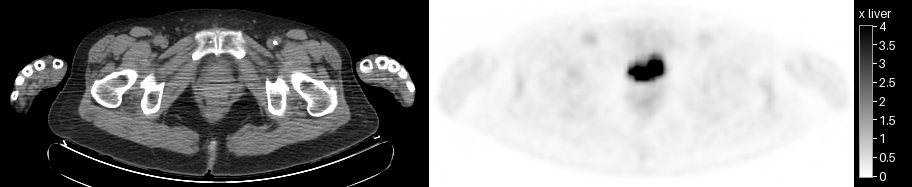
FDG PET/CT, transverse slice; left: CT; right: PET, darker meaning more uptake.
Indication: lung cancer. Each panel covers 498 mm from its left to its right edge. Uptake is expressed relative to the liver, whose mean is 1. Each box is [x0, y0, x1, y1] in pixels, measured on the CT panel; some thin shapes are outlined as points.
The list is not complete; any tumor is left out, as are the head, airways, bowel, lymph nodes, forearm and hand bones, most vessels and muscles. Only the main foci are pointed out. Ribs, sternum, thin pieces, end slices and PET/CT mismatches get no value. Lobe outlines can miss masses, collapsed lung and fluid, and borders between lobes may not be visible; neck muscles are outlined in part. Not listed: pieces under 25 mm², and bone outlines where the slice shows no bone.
Pelvic level.
Urinary bladder, [205, 57, 230, 71], peak above 4 times the liver's mean, the top of the scale. Left femoral artery: [273, 36, 281, 44]. The right femoral artery is at [154, 35, 162, 43]. Left femoral vein at [267, 39, 273, 47]. Right femoral vein at [160, 39, 167, 46]. Left gluteus maximus [229, 113, 345, 155]: mean uptake 0.2 times the liver's. Right gluteus maximus, [83, 105, 194, 153], mean uptake 0.3 times the liver's. The left iliopsoas is at [282, 42, 310, 68], mean uptake 0.3 times the liver's. Right iliopsoas [125, 40, 151, 60]: mean uptake 0.3 times the liver's. Left ischium [266, 80, 288, 115]: mean uptake 0.4 times the liver's. Left pubic bone, [218, 31, 244, 58], mean uptake 0.6 times the liver's. Right ischium [141, 83, 163, 114]: mean uptake 0.5 times the liver's. Right pubic bone, [192, 31, 216, 59], mean uptake 0.7 times the liver's. Left femur [289, 70, 336, 116]: mean uptake 0.2 times the liver's. Right femur, [91, 68, 138, 107], mean uptake 0.3 times the liver's.